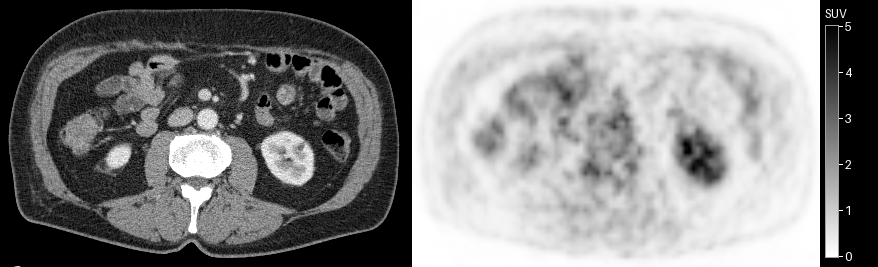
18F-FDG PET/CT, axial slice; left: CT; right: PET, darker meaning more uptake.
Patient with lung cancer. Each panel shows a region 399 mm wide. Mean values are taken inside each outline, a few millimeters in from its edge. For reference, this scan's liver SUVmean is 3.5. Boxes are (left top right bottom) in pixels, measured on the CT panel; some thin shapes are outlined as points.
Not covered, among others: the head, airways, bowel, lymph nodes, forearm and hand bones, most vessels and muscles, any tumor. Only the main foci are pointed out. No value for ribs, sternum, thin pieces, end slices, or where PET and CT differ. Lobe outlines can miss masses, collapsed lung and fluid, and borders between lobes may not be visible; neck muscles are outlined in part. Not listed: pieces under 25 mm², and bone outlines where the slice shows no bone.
Abdomen.
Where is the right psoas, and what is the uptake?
At (145 134 169 185); SUVmean 1.0.
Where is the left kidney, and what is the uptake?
At (260 131 313 184); SUVmean 3.6, similar to the liver.
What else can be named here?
Right kidney: (106 145 130 168)
Inferior vena cava: (168 108 192 125); SUVmean 2.1, below the liver
Right deep back muscles: (113 198 189 237); SUVmean 1.1
Left deep back muscles: (200 198 276 241); SUVmean 1.1
Vertebra: (170 134 230 177) and outline 182,186 189,186 194,191 210,189 209,197 202,201 196,211 195,231 190,231 191,201 189,197 183,196; SUVmean 2.2
Left psoas: (230 138 255 191); SUVmean 0.8
Aorta: (197 109 218 128); SUVmean 2.9, below the liver